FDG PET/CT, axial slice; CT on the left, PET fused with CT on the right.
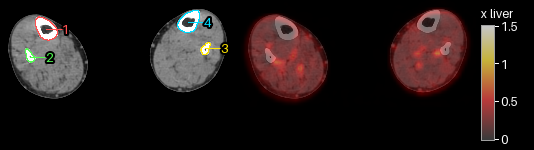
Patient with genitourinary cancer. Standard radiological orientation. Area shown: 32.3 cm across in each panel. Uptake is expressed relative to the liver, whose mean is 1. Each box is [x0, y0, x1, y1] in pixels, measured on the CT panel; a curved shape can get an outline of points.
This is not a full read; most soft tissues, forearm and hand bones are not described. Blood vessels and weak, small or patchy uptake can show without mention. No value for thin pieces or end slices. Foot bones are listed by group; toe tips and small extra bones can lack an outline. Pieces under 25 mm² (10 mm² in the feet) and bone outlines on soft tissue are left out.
Lower legs.
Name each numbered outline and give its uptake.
1: right tibia, mean uptake 0.1 times the liver's
2: right fibula
3: left fibula
4: left tibia, mean uptake 0.1 times the liver's